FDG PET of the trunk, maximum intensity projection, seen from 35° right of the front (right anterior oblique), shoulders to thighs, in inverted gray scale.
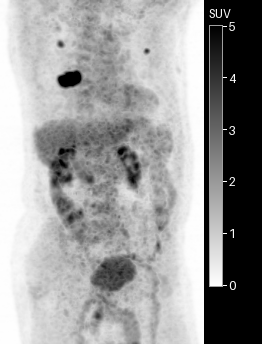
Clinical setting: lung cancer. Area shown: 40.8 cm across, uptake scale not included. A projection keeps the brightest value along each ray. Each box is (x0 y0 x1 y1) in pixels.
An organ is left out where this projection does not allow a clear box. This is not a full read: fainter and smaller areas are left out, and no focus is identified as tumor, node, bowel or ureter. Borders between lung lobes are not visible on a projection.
The heart is at (88 76 164 126), SUV up to 3.0 here. The liver is at (32 117 144 171), around SUV 2.7 as projected. Left kidney, (112 143 146 195), peak above the display maximum of SUV 5. Right kidney, (46 144 82 194), peak above the display maximum of SUV 5. Bladder, (87 257 137 296), SUV up to 4.5 here.
A focus of increased uptake lies in the chest, right of the midline, at (56 70 83 89); peak above the display maximum of SUV 5. A focus of increased uptake lies in the right lung field, in or next to the upper lobe of the right lung, at (56 41 64 47); SUV up to 4.0 here.